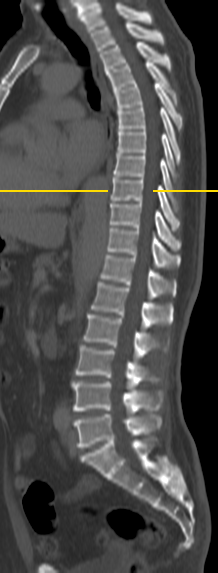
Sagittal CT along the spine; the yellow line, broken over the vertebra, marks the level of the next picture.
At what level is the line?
Level: T9.
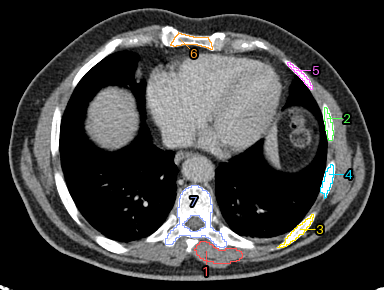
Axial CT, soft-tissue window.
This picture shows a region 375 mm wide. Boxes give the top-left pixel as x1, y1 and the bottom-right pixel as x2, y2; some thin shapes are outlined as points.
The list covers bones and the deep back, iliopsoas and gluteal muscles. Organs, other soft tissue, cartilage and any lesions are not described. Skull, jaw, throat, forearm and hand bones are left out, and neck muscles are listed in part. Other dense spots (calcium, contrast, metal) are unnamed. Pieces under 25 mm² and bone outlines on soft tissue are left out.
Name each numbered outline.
1: left deep back muscles
2: left 6th rib
3: left 8th rib
4: left 7th rib
5: left 5th rib
6: sternum
7: T9 vertebra
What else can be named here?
Part of T8: x1=187 y1=239 x2=196 y2=247
Left 9th rib: outline 215,216 219,224 250,242 252,246 244,247 230,244 220,232 219,225 214,223
Right 5th rib: x1=73 y1=45 x2=113 y2=86
Right 6th rib: x1=51 y1=110 x2=59 y2=157
Right 7th rib: outline 56,176 61,178 69,193 75,205 76,217 81,224 77,223 70,211 66,209 60,197
Right 8th rib: x1=97 y1=238 x2=126 y2=252
Right 9th rib: x1=148 y1=215 x2=176 y2=241
Right deep back muscles: x1=143 y1=241 x2=186 y2=260